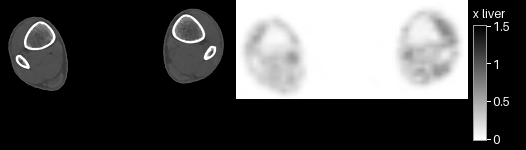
PET/CT with FDG, axial slice (bone window); left: CT; right: PET, darker meaning more uptake.
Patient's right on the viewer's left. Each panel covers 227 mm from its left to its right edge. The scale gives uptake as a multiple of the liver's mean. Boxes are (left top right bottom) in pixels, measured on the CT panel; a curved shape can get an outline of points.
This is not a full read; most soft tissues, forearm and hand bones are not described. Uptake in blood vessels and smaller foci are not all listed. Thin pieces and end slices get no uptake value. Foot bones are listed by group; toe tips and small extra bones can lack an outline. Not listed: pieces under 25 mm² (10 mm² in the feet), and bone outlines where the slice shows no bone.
The slice passes through the lower legs.
Outlined structures:
- Left fibula: (204 45 216 60)
- Right fibula: (15 55 30 68)
- Left tibia: (172 13 205 43); about 0.1 x liver
- Right tibia: (23 19 56 51); about 0.1 x liver